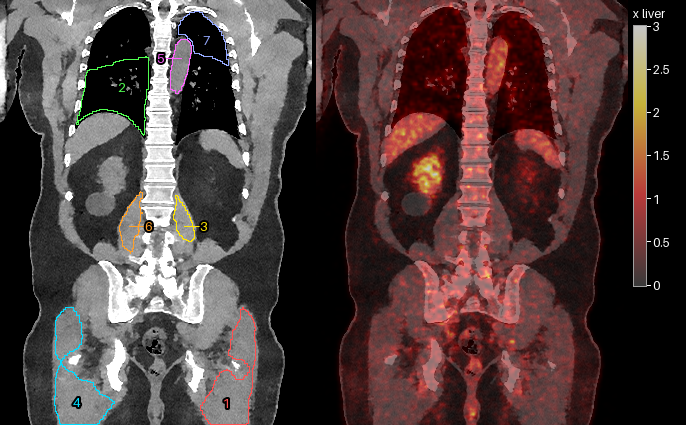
PET/CT with FDG, coronal slice; CT on the left, PET fused with CT on the right.
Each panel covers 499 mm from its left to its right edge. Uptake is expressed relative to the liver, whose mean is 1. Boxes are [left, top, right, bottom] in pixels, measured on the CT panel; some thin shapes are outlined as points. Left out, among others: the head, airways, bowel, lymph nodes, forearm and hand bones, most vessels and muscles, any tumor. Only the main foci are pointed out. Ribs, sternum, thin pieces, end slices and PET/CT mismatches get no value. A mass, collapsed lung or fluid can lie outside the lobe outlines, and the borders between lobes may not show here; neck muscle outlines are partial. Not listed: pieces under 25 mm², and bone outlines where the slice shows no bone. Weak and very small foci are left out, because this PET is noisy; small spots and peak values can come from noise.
The plane lies in the back part of the trunk.
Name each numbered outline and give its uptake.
1: left gluteus maximus, mean uptake 0.3 times the liver's
2: right lower lobe, mean uptake 0.4 times the liver's
3: left psoas, mean uptake 0.3 times the liver's
4: right gluteus maximus, mean uptake 0.3 times the liver's
5: aorta, mean uptake 1.1 times the liver's
6: right psoas, mean uptake 0.3 times the liver's
7: left upper lobe, mean uptake 0.5 times the liver's
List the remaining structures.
Right kidney: [90, 155, 125, 210]; mean uptake 1.5 times the liver's
Liver: [69, 112, 128, 161]; here 1.1 times the whole liver's mean
Left lower lobe: [177, 52, 237, 141]; mean uptake 0.5 times the liver's
Right upper lobe: [87, 6, 150, 69]; mean uptake 0.5 times the liver's
Spleen: [199, 129, 242, 166]; mean uptake 1.0 times the liver's
Left gluteus medius: [204, 270, 236, 335]; mean uptake 0.4 times the liver's
Right gluteus medius: [74, 264, 107, 319]; mean uptake 0.4 times the liver's
Left ilium: [184, 264, 211, 323]; mean uptake 0.7 times the liver's
Left hip bone: [185, 350, 203, 390]; mean uptake 0.4 times the liver's
Right ilium: [98, 260, 126, 321]; mean uptake 0.7 times the liver's
Right hip bone: [107, 339, 125, 390]; mean uptake 0.5 times the liver's
Sacrum: [122, 279, 148, 319] and [164, 285, 186, 319] and [144, 296, 170, 311]; mean uptake 0.7 times the liver's
Left femur: [234, 361, 237, 368]
Right femur: [69, 354, 78, 364]
Left scapula: outline 234,0 240,0 241,1 242,1 242,3 244,5 245,5 245,9 246,10 246,11 247,12 248,12 248,14 249,15 249,19 250,20 251,20 251,24 252,25 252,30 253,31 254,31 254,34 255,35 256,35 257,38 258,39 259,39 259,43 257,46 256,51 255,51 254,52 254,54 252,54 252,46 251,45 250,45 250,34 251,34 252,33 252,27 251,26 250,26 250,22 249,21 249,20 248,19 248,17 246,14 246,12 243,8 243,6 240,4 238,4 238,2 237,1; mean uptake 0.5 times the liver's
Right scapula: [62, 0, 75, 24]
Vertebrae (parts of 17 levels): [147, 0, 160, 4] and [169, 0, 189, 6] and [151, 5, 177, 21] and [152, 24, 171, 36] and [154, 37, 170, 50] and [152, 51, 169, 64] and [152, 65, 167, 79] and [149, 80, 167, 93] and [147, 95, 170, 109] and [147, 111, 171, 124] and [145, 127, 172, 141] and [145, 145, 173, 160] and [144, 164, 174, 180] and [142, 185, 174, 201] and [143, 206, 172, 224] and [142, 230, 148, 241] and [165, 231, 174, 243] and [159, 247, 174, 275] and outline 145,249 150,251 154,259 150,275 146,274 146,259 138,263 129,259 128,256 139,257 and [179, 257, 181, 260] and [140, 265, 144, 273] and [171, 266, 174, 273] and [129, 271, 132, 274] and [140, 275, 154, 285] and [158, 275, 172, 286]; mean uptake 0.8 times the liver's
Right ribs: [134, 2, 144, 9] and [104, 6, 125, 15] and [94, 21, 100, 28] and [151, 21, 153, 26] and [85, 36, 92, 43] and [82, 49, 89, 56] and [80, 64, 86, 70] and [77, 80, 84, 89] and [74, 101, 81, 111] and [68, 125, 74, 135] and [65, 154, 69, 166] and [65, 191, 71, 200]
Left ribs: [184, 5, 215, 16] and [172, 22, 174, 28] and [218, 24, 227, 30] and [226, 36, 232, 43] and [229, 50, 235, 58] and [232, 64, 237, 74] and [232, 80, 238, 90] and [235, 100, 239, 110] and [239, 124, 245, 134] and [243, 152, 248, 164] and [242, 189, 248, 198]
Increased uptake in or close to the right kidney lies at [102, 164, 121, 176], [104, 177, 112, 186] and [121, 177, 123, 180]; brightest of these: peak above 3 times the liver's mean, the top of the scale.